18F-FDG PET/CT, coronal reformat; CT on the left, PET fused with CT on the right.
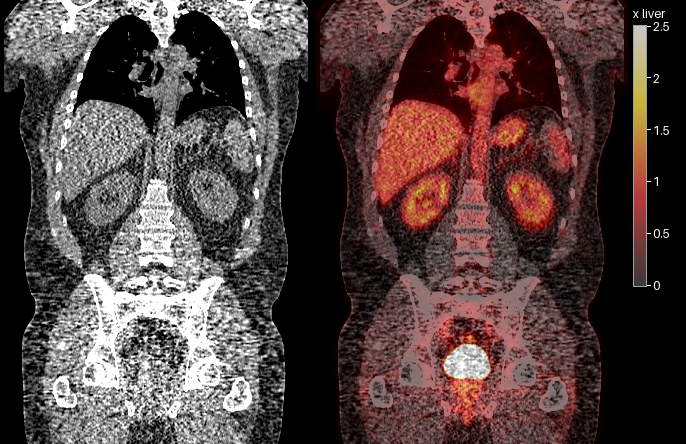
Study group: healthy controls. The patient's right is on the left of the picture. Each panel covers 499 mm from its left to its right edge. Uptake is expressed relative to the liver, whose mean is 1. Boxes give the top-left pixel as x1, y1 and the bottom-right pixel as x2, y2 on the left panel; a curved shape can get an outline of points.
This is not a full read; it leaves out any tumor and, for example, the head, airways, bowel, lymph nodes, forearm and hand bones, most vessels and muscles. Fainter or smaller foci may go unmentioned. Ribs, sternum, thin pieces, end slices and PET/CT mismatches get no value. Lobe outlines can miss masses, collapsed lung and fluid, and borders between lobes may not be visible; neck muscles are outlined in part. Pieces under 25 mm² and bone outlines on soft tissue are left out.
The plane lies in the middle of the trunk.
Structures:
- Left adrenal gland: x1=180 y1=154 x2=191 y2=166
- Right adrenal gland: x1=132 y1=152 x2=139 y2=165
- Left kidney: x1=189 y1=170 x2=237 y2=223; mean uptake 0.9 times the liver's
- Right kidney: x1=85 y1=173 x2=134 y2=226; mean uptake 1.1 times the liver's
- Liver: x1=58 y1=103 x2=148 y2=203; here 1.0 times the whole liver's mean
- Left lower lobe: x1=177 y1=72 x2=245 y2=125; mean uptake 0.2 times the liver's
- Right lower lobe: x1=74 y1=81 x2=153 y2=132 and x1=145 y1=82 x2=150 y2=85; mean uptake 0.3 times the liver's
- Right middle lobe: x1=81 y1=72 x2=128 y2=83; mean uptake 0.2 times the liver's
- Left upper lobe: x1=173 y1=13 x2=238 y2=81; mean uptake 0.2 times the liver's
- Right upper lobe: x1=85 y1=16 x2=156 y2=72; mean uptake 0.2 times the liver's
- Spleen: x1=224 y1=120 x2=252 y2=175; mean uptake 0.6 times the liver's
- Stomach: x1=175 y1=119 x2=207 y2=146; mean uptake 1.1 times the liver's
- Aorta: x1=154 y1=47 x2=187 y2=175; mean uptake 0.8 times the liver's
- Pulmonary artery: x1=185 y1=60 x2=195 y2=68 and x1=134 y1=70 x2=140 y2=74
- Left gluteus maximus: x1=229 y1=423 x2=243 y2=443; mean uptake 0.2 times the liver's
- Right gluteus maximus: x1=57 y1=419 x2=76 y2=443 and x1=48 y1=356 x2=51 y2=365; mean uptake 0.2 times the liver's
- Left gluteus medius: x1=211 y1=287 x2=254 y2=373; mean uptake 0.2 times the liver's
- Right gluteus medius: x1=49 y1=283 x2=92 y2=377; mean uptake 0.2 times the liver's
- Left gluteus minimus: x1=214 y1=340 x2=231 y2=373; mean uptake 0.3 times the liver's
- Right gluteus minimus: outline 94,328 95,339 93,340 93,345 82,360 78,370 70,374 80,350 88,342
- Left psoas: x1=172 y1=210 x2=199 y2=277; mean uptake 0.1 times the liver's
- Right psoas: x1=110 y1=211 x2=139 y2=282; mean uptake 0.1 times the liver's
- Left ilium and acetabulum: x1=183 y1=275 x2=223 y2=392; mean uptake 0.3 times the liver's
- Left inferior pubic (ischiopubic) ramus and ischium: x1=167 y1=400 x2=179 y2=417; mean uptake 0.5 times the liver's
- Right ilium and acetabulum: x1=83 y1=274 x2=118 y2=389; mean uptake 0.3 times the liver's
- Right inferior pubic (ischiopubic) ramus: x1=124 y1=400 x2=135 y2=415
- Sacrum: x1=115 y1=292 x2=190 y2=332; mean uptake 0.4 times the liver's
- Left femur: x1=223 y1=377 x2=251 y2=411 and x1=198 y1=363 x2=219 y2=386; mean uptake 0.1 times the liver's
- Right femur: x1=52 y1=377 x2=76 y2=408 and x1=83 y1=363 x2=104 y2=386; mean uptake 0.1 times the liver's
- Left scapula: outline 226,0 257,0 251,9 251,14 258,19 258,27 250,27 246,12 240,6; mean uptake 0.3 times the liver's
- Right scapula: outline 59,0 70,0 75,4 85,4 94,0 90,5 76,13 73,30 70,33 68,31 63,33 61,30 62,23 66,22 69,16; mean uptake 0.3 times the liver's
- Vertebrae (parts of 9 levels): x1=134 y1=0 x2=156 y2=9 and x1=164 y1=0 x2=185 y2=9 and x1=147 y1=9 x2=175 y2=31 and x1=155 y1=32 x2=170 y2=46 and x1=152 y1=179 x2=159 y2=182 and x1=143 y1=185 x2=170 y2=204 and x1=138 y1=210 x2=173 y2=228 and x1=139 y1=233 x2=173 y2=251 and x1=139 y1=255 x2=171 y2=266 and x1=149 y1=270 x2=152 y2=272 and x1=129 y1=277 x2=161 y2=292 and x1=162 y1=277 x2=184 y2=288; mean uptake 0.5 times the liver's
- Right ribs: x1=127 y1=0 x2=132 y2=5 and x1=139 y1=13 x2=146 y2=20 and x1=96 y1=26 x2=107 y2=34 and x1=84 y1=53 x2=89 y2=61 and x1=77 y1=73 x2=81 y2=81 and x1=70 y1=91 x2=76 y2=97 and x1=66 y1=104 x2=72 y2=112 and x1=65 y1=120 x2=69 y2=128 and x1=61 y1=138 x2=64 y2=148 and x1=55 y1=163 x2=60 y2=172 and x1=55 y1=192 x2=58 y2=200 and x1=63 y1=217 x2=65 y2=225
- Left ribs: x1=175 y1=9 x2=186 y2=15 and x1=212 y1=18 x2=222 y2=27 and x1=232 y1=41 x2=237 y2=47 and x1=239 y1=62 x2=243 y2=68 and x1=242 y1=76 x2=246 y2=84 and x1=244 y1=92 x2=250 y2=100 and x1=246 y1=107 x2=251 y2=116 and x1=250 y1=129 x2=255 y2=140 and x1=256 y1=155 x2=260 y2=165 and x1=255 y1=189 x2=258 y2=198 and x1=244 y1=220 x2=248 y2=228
There is increased uptake at x1=128 y1=344 x2=173 y2=377 (peak over 2.5 x liver, where the scale ends).